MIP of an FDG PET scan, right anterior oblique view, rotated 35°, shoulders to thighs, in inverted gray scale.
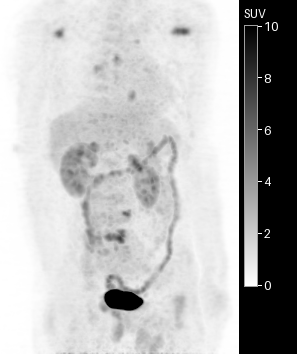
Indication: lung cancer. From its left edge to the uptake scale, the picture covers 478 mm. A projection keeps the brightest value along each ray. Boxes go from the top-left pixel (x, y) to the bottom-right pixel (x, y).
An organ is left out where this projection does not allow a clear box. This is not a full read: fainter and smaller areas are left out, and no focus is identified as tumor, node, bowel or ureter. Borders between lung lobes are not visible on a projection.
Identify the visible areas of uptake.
The heart is at (106, 61) to (178, 110), SUV up to 3.1 here. The right kidney is at (58, 140) to (100, 200), SUV up to 6.2 here. The left kidney is at (125, 151) to (162, 210), SUV up to 7.0 here.
Focal uptake over the spine, at (103, 229) to (126, 243): SUV up to 7.7 here. There is a focus of increased uptake at the level of the chest, 17 cm left of the midline (SUV up to 6.7 here), at (170, 25) to (191, 36). There is a focus of increased uptake over the spine (SUV up to 6.2 here), at (121, 211) to (131, 218). Focal uptake at the level of the chest, 15 cm right of the midline, at (52, 28) to (64, 39): SUV up to 5.9 here. A focus of increased uptake lies over the spine, at (89, 142) to (98, 152); SUV up to 5.2 here. There is a focus of increased uptake in the chest, near the midline (SUV up to 4.7 here), at (111, 53) to (121, 66).
Further increased uptake at (85, 229) to (101, 245), (81, 200) to (89, 225), (148, 146) to (158, 158) and (167, 241) to (172, 255) (brightest of these: SUV up to 5.3 here) lies outside the named organs, though on this projection it may overlap them. There is also increased uptake at (102, 274) to (148, 311) and (93, 175) to (104, 183) on this projection (brightest of these: peak above the display maximum of SUV 10).